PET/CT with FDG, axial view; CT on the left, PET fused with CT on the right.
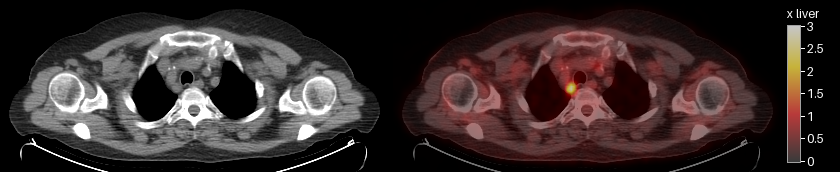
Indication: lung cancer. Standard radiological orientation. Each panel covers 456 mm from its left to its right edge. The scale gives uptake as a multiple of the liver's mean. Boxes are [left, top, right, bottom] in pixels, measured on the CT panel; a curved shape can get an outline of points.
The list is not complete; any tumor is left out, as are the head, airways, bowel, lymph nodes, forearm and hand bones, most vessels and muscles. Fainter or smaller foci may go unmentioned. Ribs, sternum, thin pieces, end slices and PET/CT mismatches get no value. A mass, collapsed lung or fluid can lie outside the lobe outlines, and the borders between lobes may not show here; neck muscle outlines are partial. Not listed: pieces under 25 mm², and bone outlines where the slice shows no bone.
Lower neck and top of the chest.
Anatomy and uptake:
- Upper lobe of the left lung: [211, 63, 254, 117]; about 0.2 x liver
- Upper lobe of the right lung: [134, 67, 176, 119]; about 0.3 x liver
- Left paraspinal muscles: [198, 120, 221, 140]; about 0.3 x liver
- Right paraspinal muscles: [165, 120, 190, 139]; about 0.3 x liver
- Left clavicle: [208, 45, 217, 58]
- Left humerus: [302, 76, 335, 115]; about 0.2 x liver
- Right humerus: [50, 73, 84, 112]; about 0.2 x liver
- Left scapula: [279, 91, 307, 113] and [298, 124, 316, 138]; about 0.4 x liver
- Right scapula: [78, 86, 106, 112] and [73, 123, 89, 138]; about 0.4 x liver
- Sternum: [166, 31, 215, 47]
- Vertebra: outline 196,93 202,95 205,107 217,119 205,117 195,124 183,117 169,123 171,117 182,107 183,100 195,97
- Right ribs: [140, 53, 156, 74] and [125, 96, 135, 112] and outline 177,100 180,101 180,104 178,108 170,114 169,119 165,119 157,126 150,128 143,128 138,125 137,123 150,123 159,120 170,111
- Left ribs: [224, 44, 241, 70] and [256, 81, 262, 97] and [206, 97, 221, 117] and [242, 109, 262, 122]
There is a focus of increased uptake in the lower neck or upper chest, right of the midline, next to the upper lobe of the right lung (up to 2.7 x liver), at [173, 82, 183, 94].